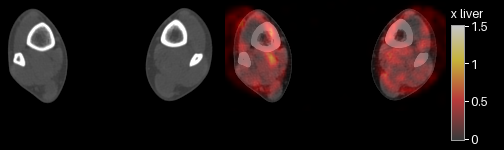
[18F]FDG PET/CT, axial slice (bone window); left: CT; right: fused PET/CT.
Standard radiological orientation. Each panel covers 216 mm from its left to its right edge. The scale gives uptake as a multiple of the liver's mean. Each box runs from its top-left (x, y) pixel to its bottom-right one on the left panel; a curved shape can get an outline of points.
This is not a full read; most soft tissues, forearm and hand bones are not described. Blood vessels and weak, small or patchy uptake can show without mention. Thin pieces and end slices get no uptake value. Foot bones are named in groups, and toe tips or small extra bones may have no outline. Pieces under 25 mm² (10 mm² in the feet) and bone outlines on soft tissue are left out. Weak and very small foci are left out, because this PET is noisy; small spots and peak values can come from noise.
The slice passes through the lower legs.
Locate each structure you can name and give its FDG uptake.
[{"structure": "left fibula", "location": "(189, 52) to (202, 66)"}, {"structure": "right fibula", "location": "(13, 52) to (25, 67)"}, {"structure": "left tibia", "location": "(160, 19) to (187, 48)", "uptake": "about 0.2 x liver"}, {"structure": "right tibia", "location": "(26, 21) to (55, 52)", "uptake": "about 0.3 x liver"}]